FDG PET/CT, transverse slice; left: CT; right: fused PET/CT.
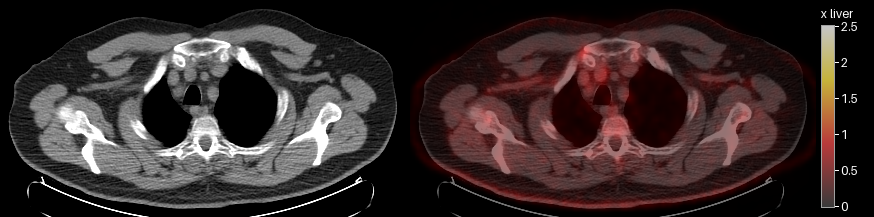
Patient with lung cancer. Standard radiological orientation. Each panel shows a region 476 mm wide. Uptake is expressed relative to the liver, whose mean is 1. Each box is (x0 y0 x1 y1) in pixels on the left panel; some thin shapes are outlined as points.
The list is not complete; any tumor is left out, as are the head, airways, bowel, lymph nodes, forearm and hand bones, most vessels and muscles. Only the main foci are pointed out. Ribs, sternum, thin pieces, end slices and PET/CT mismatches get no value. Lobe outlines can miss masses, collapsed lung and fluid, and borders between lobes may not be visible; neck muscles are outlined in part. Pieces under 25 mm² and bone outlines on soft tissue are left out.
Lower neck and top of the chest.
Upper lobe of the left lung (214 65 276 146): about 0.2 x liver. The upper lobe of the right lung is at (144 79 190 146), about 0.2 x liver. The left paraspinal muscles are at (212 154 238 172), about 0.3 x liver. The right paraspinal muscles are at (175 153 203 175), about 0.2 x liver. The left clavicle is at (220 50 229 60). The right clavicle is at (170 53 185 66). The right humerus is at (58 104 82 126). Left scapula, outline 327,102 335,104 341,114 337,120 327,124 325,133 328,143 319,163 314,164 317,156 316,143 311,139 292,141 311,127, about 0.3 x liver. Right scapula, outline 82,113 111,142 94,145 92,155 98,172 92,170 82,155 86,137 81,133 71,132 66,127 70,122 75,122, about 0.4 x liver. Sternum: (175 38 225 59). Vertebrae (parts of two levels), (192 117 218 134) and outline 212,136 233,155 228,156 216,151 209,156 193,152 182,158 178,157 184,148 191,145 195,137 198,137 197,143 201,150 207,152 213,141, about 0.6 x liver. The right ribs are at (144 66 164 93) and (133 120 145 138) and (160 142 186 155). Left ribs: (238 49 261 74) and (277 92 286 121) and (226 142 268 153).